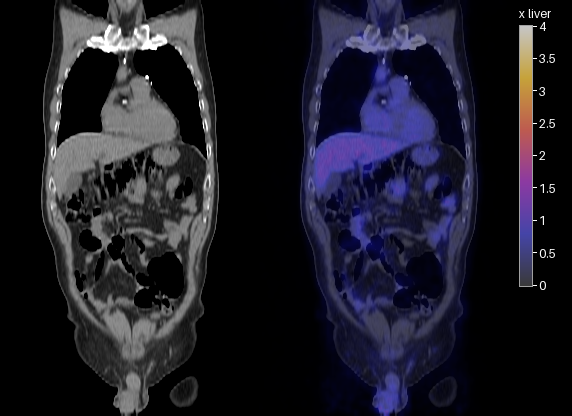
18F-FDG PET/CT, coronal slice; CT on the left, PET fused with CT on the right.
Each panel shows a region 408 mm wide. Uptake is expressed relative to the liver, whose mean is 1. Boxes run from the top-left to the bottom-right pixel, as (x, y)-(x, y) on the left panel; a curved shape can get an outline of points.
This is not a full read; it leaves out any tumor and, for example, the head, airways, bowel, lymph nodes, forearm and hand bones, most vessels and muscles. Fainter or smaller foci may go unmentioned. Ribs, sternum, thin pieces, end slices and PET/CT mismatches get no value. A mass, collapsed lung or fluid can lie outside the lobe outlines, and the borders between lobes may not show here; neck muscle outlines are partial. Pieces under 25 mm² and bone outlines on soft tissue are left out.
The plane lies in the front part of the trunk.
| Structure | Location | Uptake |
|---|---|---|
| gallbladder | (64, 172)-(81, 196) | about 0.4 x liver |
| liver | (55, 131)-(146, 199) | here 1.0 times the whole liver's mean |
| lower lobe of the left lung | (189, 141)-(206, 155) | - |
| middle lobe of the right lung | (58, 91)-(106, 140) | about 0.2 x liver |
| upper lobe of the left lung | (135, 47)-(203, 140) | about 0.1 x liver |
| upper lobe of the right lung | (63, 50)-(117, 90) | about 0.1 x liver |
| stomach with its contents | (152, 147)-(179, 165) | about 0.6 x liver |
| heart muscle | (136, 100)-(177, 143) | about 0.6 x liver |
| right atrium | (100, 91)-(122, 133) | about 0.7 x liver |
| left ventricle | (145, 109)-(172, 137) | about 0.7 x liver |
| right ventricle | (117, 91)-(150, 140) | about 0.8 x liver |
| aorta | (117, 66)-(125, 80) | - |
| pulmonary artery | (130, 78)-(148, 93) | about 0.7 x liver |
| left clavicle | (134, 25)-(148, 43) | about 0.3 x liver |
| right clavicle | (104, 25)-(119, 43) | about 0.4 x liver |
| sternum | (112, 38)-(138, 52) | - |
| right ribs | (88, 38)-(100, 46) and (78, 50)-(82, 55) and (65, 69)-(69, 77) and (57, 84)-(61, 93) and (56, 103)-(61, 112) and (55, 122)-(58, 130) and (51, 147)-(55, 159) and (49, 178)-(53, 187) | - |
| left ribs | (155, 38)-(165, 49) and (176, 47)-(180, 55) and (188, 66)-(192, 71) and (195, 81)-(200, 90) and (199, 100)-(203, 108) and (203, 119)-(206, 130) and (207, 144)-(210, 159) and (204, 175)-(209, 187) | - |